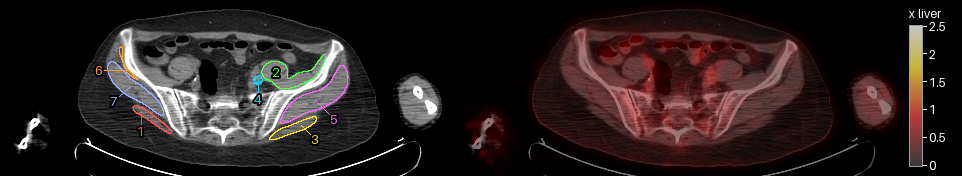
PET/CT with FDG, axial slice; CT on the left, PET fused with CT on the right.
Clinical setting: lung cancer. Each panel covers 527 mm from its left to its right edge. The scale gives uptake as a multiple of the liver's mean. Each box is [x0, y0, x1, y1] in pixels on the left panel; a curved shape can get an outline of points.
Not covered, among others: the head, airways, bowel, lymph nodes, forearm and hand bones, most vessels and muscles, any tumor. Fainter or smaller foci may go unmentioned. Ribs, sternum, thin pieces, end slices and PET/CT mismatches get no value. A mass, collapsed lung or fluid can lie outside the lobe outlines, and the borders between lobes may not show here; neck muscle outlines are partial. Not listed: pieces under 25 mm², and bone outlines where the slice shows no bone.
The slice passes through the pelvis.
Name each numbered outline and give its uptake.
1: right gluteus maximus
2: left iliopsoas, mean uptake 0.3 times the liver's
3: left gluteus maximus
4: left iliac vein
5: left gluteus medius, mean uptake 0.2 times the liver's
6: right gluteus minimus
7: right gluteus medius, mean uptake 0.3 times the liver's
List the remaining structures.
Left iliac artery: [258, 60, 265, 66]
Right iliac artery: [188, 56, 195, 65]
Right iliac vein: [191, 67, 196, 73]
Left deep back muscles: [228, 133, 248, 145]
Right deep back muscles: [194, 132, 218, 144]; mean uptake 0.3 times the liver's
Right iliopsoas: [137, 57, 193, 86]; mean uptake 0.3 times the liver's
Left ilium: outline 333,41 337,41 342,49 332,60 324,79 291,97 273,128 263,136 260,129 272,95 279,90 296,89 311,81 322,69; mean uptake 0.4 times the liver's
Right ilium: outline 125,29 131,30 132,56 138,69 155,84 173,90 182,114 182,136 169,123 156,92 127,67 125,49 119,35; mean uptake 0.5 times the liver's
Sacrum: [176, 91, 271, 142]; mean uptake 0.4 times the liver's